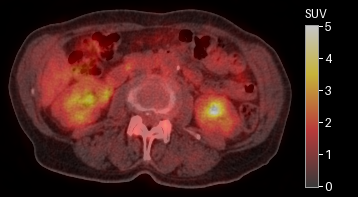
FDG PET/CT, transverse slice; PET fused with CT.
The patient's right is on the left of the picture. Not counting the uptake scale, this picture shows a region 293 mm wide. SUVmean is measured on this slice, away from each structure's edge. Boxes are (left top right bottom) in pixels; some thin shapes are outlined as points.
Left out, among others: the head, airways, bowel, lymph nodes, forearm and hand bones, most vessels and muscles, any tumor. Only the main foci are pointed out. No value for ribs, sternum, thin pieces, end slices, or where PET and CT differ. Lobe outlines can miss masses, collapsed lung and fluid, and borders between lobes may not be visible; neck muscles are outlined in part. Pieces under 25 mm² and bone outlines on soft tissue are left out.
The slice passes through the abdomen.
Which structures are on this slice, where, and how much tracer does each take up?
Outlined structures:
Left kidney: (196 96 239 136); SUVmean 2.3
Right kidney: (51 77 107 125); SUVmean 2.3
Liver: (40 45 70 105); SUVmean 1.8
Aorta: (160 60 179 75); SUVmean 1.5
Inferior vena cava: (131 69 147 75)
Left deep back muscles: (154 136 213 172); SUVmean 0.7
Right deep back muscles: (79 131 139 167); SUVmean 0.6
Left psoas: (180 89 192 122)
Right psoas: (109 88 124 116); SUVmean 0.9
Vertebrae (parts of two levels): (126 116 141 135) and (160 120 172 141) and (134 123 162 159) and (189 131 199 138); SUVmean 1.4
On PET there is increased uptake at (209 104 219 114), in or next to the left kidney (peak above SUV 5, the top of the scale).